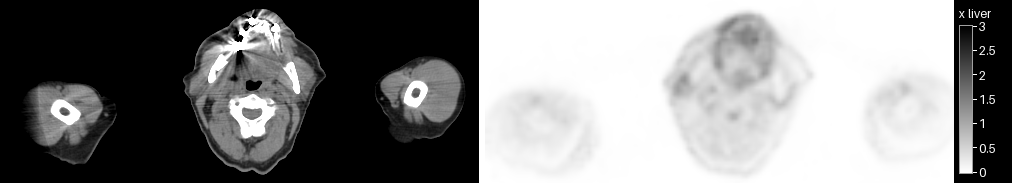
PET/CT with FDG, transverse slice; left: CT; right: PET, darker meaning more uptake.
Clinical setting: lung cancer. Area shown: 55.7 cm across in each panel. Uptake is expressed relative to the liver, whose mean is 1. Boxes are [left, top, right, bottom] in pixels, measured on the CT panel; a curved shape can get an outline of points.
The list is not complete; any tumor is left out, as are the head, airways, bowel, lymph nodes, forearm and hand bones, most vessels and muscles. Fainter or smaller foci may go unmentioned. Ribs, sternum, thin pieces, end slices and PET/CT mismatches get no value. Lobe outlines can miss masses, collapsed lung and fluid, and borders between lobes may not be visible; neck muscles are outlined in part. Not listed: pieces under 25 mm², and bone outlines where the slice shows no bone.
Level of the upper cervical spine.
The left humerus is at [404, 81, 426, 106], mean uptake 0.4 times the liver's. Right humerus, [51, 100, 79, 124], mean uptake 0.3 times the liver's. Cervical vertebra [230, 95, 275, 137]: mean uptake 0.4 times the liver's.
Focal uptake at the level of the upper neck, over 4 cm in front of the spine, at [260, 28, 278, 43]: peak uptake 1.6 times the liver's mean. A focus of increased uptake lies at the level of the upper neck, over 4 cm in front of the spine, near the midline, at [243, 19, 257, 30]; peak uptake 1.5 times the liver's mean.